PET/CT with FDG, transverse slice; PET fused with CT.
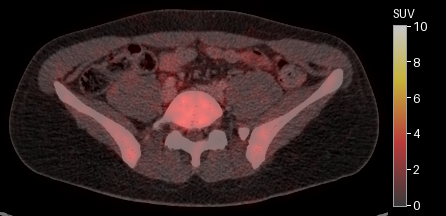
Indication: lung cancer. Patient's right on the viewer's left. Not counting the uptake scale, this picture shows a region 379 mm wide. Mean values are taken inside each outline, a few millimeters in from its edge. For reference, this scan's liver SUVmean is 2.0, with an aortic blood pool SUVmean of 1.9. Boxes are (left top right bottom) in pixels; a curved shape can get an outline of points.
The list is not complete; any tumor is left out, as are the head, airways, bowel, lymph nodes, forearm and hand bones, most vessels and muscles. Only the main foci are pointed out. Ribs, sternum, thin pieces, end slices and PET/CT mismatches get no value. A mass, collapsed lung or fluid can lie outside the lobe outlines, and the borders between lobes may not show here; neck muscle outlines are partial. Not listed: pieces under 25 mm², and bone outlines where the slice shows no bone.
Pelvic level.
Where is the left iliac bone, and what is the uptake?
Outline 335,69 342,70 339,86 283,124 271,138 263,160 254,168 246,157 254,129 285,115 305,101; mean SUV 1.8.
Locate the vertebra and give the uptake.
At (154 92 220 128) and outline 177,133 191,142 207,142 213,135 223,146 203,149 199,153 199,163 192,165 190,152 169,146; mean SUV 3.0.
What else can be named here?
Left iliac vein: (198 84 223 100)
Left paraspinal muscles: (203 149 247 180); mean SUV 0.6
Left iliopsoas muscle: (224 72 313 121); mean SUV 0.8
Left gluteus medius: outline 326,95 330,98 322,112 288,145 269,154 271,142 278,132 298,113; mean SUV 0.7
Right iliopsoas muscle: (80 73 160 124); mean SUV 0.8
Right iliac vein: (160 85 174 101)
Right paraspinal muscles: (143 142 190 180); mean SUV 0.7
Sacrum: (238 127 248 138)
Right iliac bone: outline 54,81 62,84 87,107 131,133 139,144 139,157 133,168 123,160 120,146 102,124 58,97; mean SUV 1.9
Left iliac artery: (218 79 227 88)
Right iliac artery: (164 78 174 86)
Right gluteus medius: outline 69,109 96,121 116,142 116,151 107,148 102,141 78,126 69,115; mean SUV 0.7